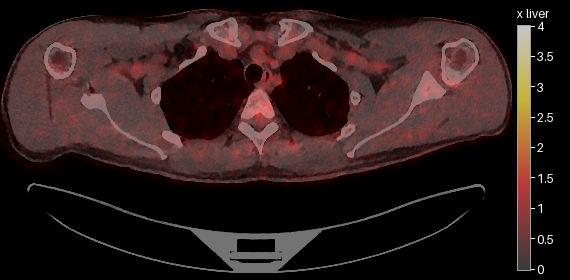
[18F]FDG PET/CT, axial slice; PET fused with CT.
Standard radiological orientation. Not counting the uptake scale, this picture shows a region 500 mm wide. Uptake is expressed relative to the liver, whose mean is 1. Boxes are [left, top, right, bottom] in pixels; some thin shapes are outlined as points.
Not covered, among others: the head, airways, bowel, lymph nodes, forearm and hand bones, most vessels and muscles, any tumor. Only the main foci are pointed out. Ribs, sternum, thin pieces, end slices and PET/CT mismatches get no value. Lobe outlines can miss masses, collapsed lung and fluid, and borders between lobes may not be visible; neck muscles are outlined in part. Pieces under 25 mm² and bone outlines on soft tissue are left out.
The slice passes through the chest.
| Structure | Location | Uptake |
|---|---|---|
| left upper lobe | [270, 50, 350, 137] | mean uptake 0.2 times the liver's |
| right upper lobe | [159, 50, 254, 140] | mean uptake 0.2 times the liver's |
| left deep back muscles | [264, 137, 294, 161] | mean uptake 0.5 times the liver's |
| right deep back muscles | [223, 139, 254, 163] | mean uptake 0.6 times the liver's |
| left clavicle | [278, 18, 311, 45] | mean uptake 0.5 times the liver's |
| right clavicle | [209, 18, 240, 46] | mean uptake 0.6 times the liver's |
| left humerus | [441, 38, 478, 83] | mean uptake 0.5 times the liver's |
| right humerus | [44, 43, 76, 78] | mean uptake 0.5 times the liver's |
| left scapula | outline 425,72 433,73 443,82 444,94 416,106 398,126 365,141 352,157 348,155 356,145 389,129 407,114 | mean uptake 0.7 times the liver's |
| right scapula | outline 98,95 105,101 109,117 124,133 144,144 154,145 165,157 159,157 157,152 121,134 103,112 89,111 84,106 83,98 | - |
| vertebrae (parts of two levels) | [239, 92, 275, 120] and [239, 124, 251, 129] and [265, 124, 275, 131] and outline 276,125 277,129 266,138 261,147 261,157 253,142 241,132 241,129 252,130 255,135 261,135 | mean uptake 1.0 times the liver's |
| right ribs | [180, 44, 207, 67] and [151, 85, 160, 103] and [161, 130, 179, 146] | - |
| left ribs | [312, 52, 336, 70] and [351, 91, 359, 103] and [340, 125, 356, 138] | - |